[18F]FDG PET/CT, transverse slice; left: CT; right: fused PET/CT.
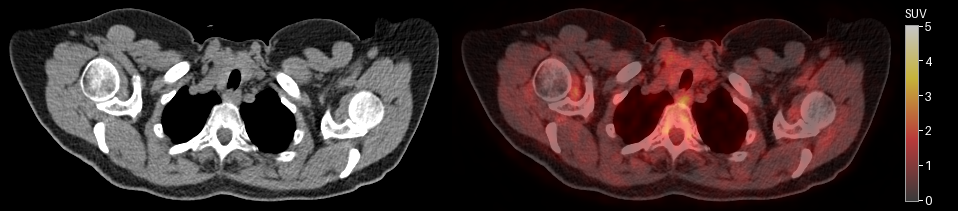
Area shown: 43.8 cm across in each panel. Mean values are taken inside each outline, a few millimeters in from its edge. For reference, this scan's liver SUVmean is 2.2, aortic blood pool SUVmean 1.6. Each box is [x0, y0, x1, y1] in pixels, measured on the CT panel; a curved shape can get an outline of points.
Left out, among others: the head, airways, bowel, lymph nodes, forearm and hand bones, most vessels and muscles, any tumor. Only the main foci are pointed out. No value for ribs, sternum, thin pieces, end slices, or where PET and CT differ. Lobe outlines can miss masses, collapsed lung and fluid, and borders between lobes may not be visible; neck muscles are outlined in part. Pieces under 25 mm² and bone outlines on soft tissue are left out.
Level of the thoracic inlet.
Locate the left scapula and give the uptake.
At [321, 112, 368, 140] and [341, 148, 359, 177]; SUVmean 0.9.
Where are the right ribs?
At [162, 91, 175, 104] and [154, 125, 163, 136] and [171, 125, 207, 153].
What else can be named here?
Left ribs: [280, 99, 295, 112] and [242, 128, 247, 138] and [294, 130, 303, 142] and [277, 151, 293, 161]
Left clavicle: [276, 73, 299, 99]
Right humerus: [81, 58, 119, 102]; SUVmean 0.6
Left upper lobe: [240, 90, 293, 152]; SUVmean 0.5, well below the liver
Right upper lobe: [162, 88, 219, 142]; SUVmean 0.7, well below the liver
Left deep back muscles: [227, 151, 253, 170]; SUVmean 0.7
Right deep back muscles: [190, 148, 216, 170]; SUVmean 0.9
Right thyroid lobe: [218, 55, 232, 82]
Right clavicle: [164, 62, 189, 83]
Left thyroid lobe: [233, 55, 252, 79]; SUVmean 1.4, below the liver
Left humerus: [348, 91, 383, 129]; SUVmean 0.5
Right scapula: [95, 78, 141, 116] and [94, 123, 107, 152]; SUVmean 1.0
Vertebrae (parts of two levels): [208, 103, 241, 125] and outline 211,128 215,128 216,139 222,147 230,144 233,128 236,128 239,138 250,145 252,150 247,152 234,147 223,158 210,144 194,150 199,140 210,135; SUVmean 2.0